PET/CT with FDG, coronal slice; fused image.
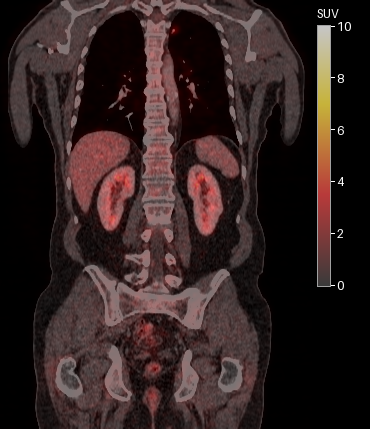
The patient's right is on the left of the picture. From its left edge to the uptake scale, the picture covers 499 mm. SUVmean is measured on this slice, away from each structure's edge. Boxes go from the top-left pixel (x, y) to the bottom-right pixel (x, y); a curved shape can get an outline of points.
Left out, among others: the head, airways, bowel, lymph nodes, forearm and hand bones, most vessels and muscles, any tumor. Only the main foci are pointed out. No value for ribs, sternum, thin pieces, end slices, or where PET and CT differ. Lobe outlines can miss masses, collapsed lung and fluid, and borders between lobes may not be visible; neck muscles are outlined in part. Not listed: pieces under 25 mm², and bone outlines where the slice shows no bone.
The plane lies in the back part of the trunk.
Outlined structures:
Left kidney: (186, 165) to (222, 235); SUVmean about 2.1
Right kidney: (96, 165) to (134, 229); SUVmean about 2.3
Liver: (69, 131) to (129, 211); SUVmean about 1.8
Left lower lobe: (169, 39) to (237, 145); SUVmean about 0.4
Right lower lobe: (72, 49) to (145, 147); SUVmean about 0.4
Left upper lobe: (169, 13) to (222, 65); SUVmean about 0.3
Right upper lobe: (87, 11) to (142, 63); SUVmean about 0.3
Spleen: (195, 137) to (238, 177); SUVmean about 1.4
Aorta: (162, 56) to (178, 125)
Left deep back muscles: (163, 0) to (172, 3)
Right deep back muscles: (138, 0) to (149, 3)
Left gluteus maximus: (216, 393) to (245, 428) and (247, 339) to (255, 372); SUVmean about 0.4
Right gluteus maximus: (70, 414) to (86, 428) and (49, 330) to (55, 344)
Left gluteus medius: (207, 279) to (252, 359); SUVmean about 0.5
Right gluteus medius: (53, 274) to (100, 359); SUVmean about 0.5
Left psoas: (174, 191) to (189, 263); SUVmean about 0.7
Left iliopsoas: (197, 281) to (204, 287)
Right psoas: (124, 189) to (142, 244); SUVmean about 0.5
Left ilium: outline (219, 270) (226, 270) (229, 274) (224, 277) (213, 292) (213, 295) (205, 303) (199, 327) (196, 329) (188, 327) (185, 325) (185, 318) (190, 312) (190, 303) (194, 295) (193, 288) (199, 290) (200, 294) (207, 292) (211, 287) (214, 275); SUVmean about 0.8
Left hip bone: (174, 350) to (196, 402); SUVmean about 0.6
Right ilium: outline (89, 264) (96, 266) (107, 279) (114, 281) (115, 306) (119, 317) (119, 321) (114, 325) (107, 325) (105, 321) (104, 300) (91, 275) (84, 269); SUVmean about 0.8
Right hip bone: (105, 345) to (130, 400); SUVmean about 0.8
Sacrum: (116, 283) to (193, 323); SUVmean about 0.9
Left femur: (218, 358) to (240, 391); SUVmean about 0.2
Right femur: (55, 358) to (81, 398); SUVmean about 0.3
Left scapula: outline (208, 7) (210, 7) (211, 9) (212, 7) (212, 8) (213, 9) (215, 9) (216, 11) (219, 11) (220, 13) (223, 13) (224, 15) (227, 15) (228, 17) (231, 17) (232, 19) (236, 19) (237, 21) (247, 21) (248, 19) (249, 19) (250, 17) (252, 16) (252, 13) (253, 11) (256, 11) (257, 9) (258, 9) (258, 10) (260, 11) (260, 14) (259, 16) (257, 17) (257, 20) (252, 24) (249, 30) (249, 50) (250, 51) (253, 51) (255, 54) (255, 57) (254, 59) (252, 60) (252, 61) (246, 61) (246, 51) (247, 50) (247, 43) (248, 42) (248, 37) (247, 36) (247, 30) (245, 29) (245, 28) (243, 27) (242, 24) (241, 23) (239, 23) (238, 21) (236, 21) (235, 20) (231, 20) (230, 18) (227, 18) (226, 16) (223, 16) (222, 14) (219, 14) (218, 12) (217, 14) (216, 12) (211, 12) (211, 11) (209, 10); SUVmean about 0.5
Right scapula: outline (64, 0) (68, 2) (74, 11) (81, 11) (87, 7) (89, 9) (107, 0) (104, 6) (96, 6) (74, 17) (69, 30) (67, 53) (61, 53) (57, 50) (57, 43) (60, 45) (66, 44) (65, 30) (71, 21) (69, 11) (62, 5); SUVmean about 0.4
Vertebrae (parts of 17 levels): (151, 0) to (161, 5) and (134, 0) to (151, 14) and (161, 0) to (179, 14) and (145, 21) to (165, 36) and (145, 37) to (163, 50) and (145, 51) to (162, 63) and (146, 64) to (160, 76) and (145, 77) to (162, 91) and (144, 90) to (164, 106) and (143, 107) to (167, 121) and (143, 122) to (171, 140) and (143, 139) to (171, 156) and (143, 159) to (172, 177) and (141, 180) to (173, 199) and (143, 202) to (172, 224) and (164, 229) to (171, 241) and (141, 230) to (150, 241) and (126, 249) to (148, 265) and (165, 253) to (174, 263) and (126, 270) to (147, 284) and (165, 275) to (179, 286) and (143, 281) to (168, 291); SUVmean about 1.2
Right ribs: (115, 7) to (123, 10) and (141, 21) to (145, 25) and (89, 28) to (95, 36) and (82, 47) to (86, 57) and (77, 66) to (82, 74) and (76, 81) to (82, 89) and (75, 96) to (79, 108) and (71, 116) to (75, 126) and (66, 141) to (70, 153) and (66, 178) to (69, 188) and (74, 215) to (76, 222)
Left ribs: (179, 2) to (206, 14) and (166, 22) to (170, 27) and (216, 22) to (222, 31) and (221, 39) to (227, 48) and (225, 54) to (231, 63) and (226, 69) to (231, 80) and (228, 86) to (232, 96) and (230, 107) to (234, 119) and (236, 131) to (241, 143) and (242, 167) to (245, 177) and (236, 215) to (238, 222)
On PET there is increased uptake at (200, 176) to (202, 179), in or next to the left kidney (peak SUV 4.4 in this picture). Increased uptake in or close to the right kidney lies at (116, 176) to (118, 179); peak SUV 4.3 in this picture.